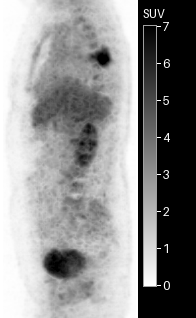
FDG PET maximum intensity projection (MIP), lateral view, front of the body on the left, shoulders to thighs, in inverted gray scale.
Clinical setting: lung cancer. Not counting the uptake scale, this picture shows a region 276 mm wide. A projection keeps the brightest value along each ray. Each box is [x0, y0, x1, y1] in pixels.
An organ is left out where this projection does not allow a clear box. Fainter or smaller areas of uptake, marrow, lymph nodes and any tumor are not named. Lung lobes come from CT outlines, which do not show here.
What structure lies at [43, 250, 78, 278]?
Urinary bladder, peak above SUV 7, the top of the scale.
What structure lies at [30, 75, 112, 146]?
Liver, projected value about SUV 4.2.
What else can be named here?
Kidney region: [68, 118, 100, 174]; peak SUV 6.9 in this picture
Heart: [30, 55, 90, 107]; peak SUV 4.3 in this picture
A focus of increased uptake lies at the level of the chest, at [90, 49, 110, 66]; peak above SUV 7, the top of the scale.